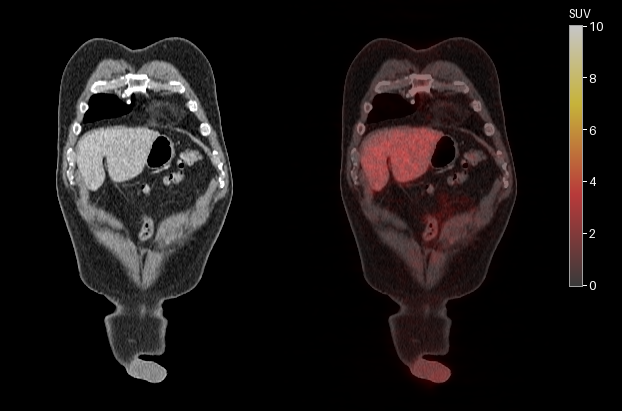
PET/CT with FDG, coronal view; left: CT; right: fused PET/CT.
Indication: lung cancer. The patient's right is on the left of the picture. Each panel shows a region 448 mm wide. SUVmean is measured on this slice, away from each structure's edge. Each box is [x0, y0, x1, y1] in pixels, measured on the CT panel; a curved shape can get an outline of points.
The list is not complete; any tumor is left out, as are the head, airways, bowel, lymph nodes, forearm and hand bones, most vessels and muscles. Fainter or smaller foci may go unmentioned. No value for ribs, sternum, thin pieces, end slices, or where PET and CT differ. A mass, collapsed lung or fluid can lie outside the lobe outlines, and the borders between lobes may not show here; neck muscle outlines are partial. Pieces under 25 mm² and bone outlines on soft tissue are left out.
The plane lies in the front part of the trunk.
Liver [76, 128, 159, 190]: SUVmean 2.3. Right middle lobe [83, 94, 133, 123]: SUVmean 0.3, well below the liver. Stomach [145, 135, 173, 168]: SUVmean 0.3, well below the liver. The sternum is at [125, 73, 148, 95]. The right ribs are at [90, 83, 95, 93] and [80, 103, 86, 112] and [72, 124, 79, 134]. Left ribs: [190, 101, 196, 110] and [201, 124, 209, 134].